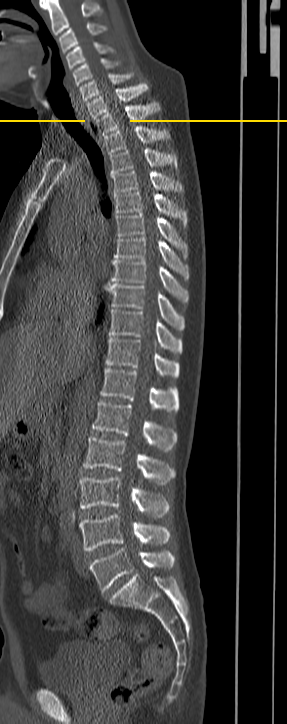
Sagittal CT along the spine; the yellow line, broken over the vertebra, marks the level of the next picture.
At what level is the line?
The line crosses the T1 vertebral body.
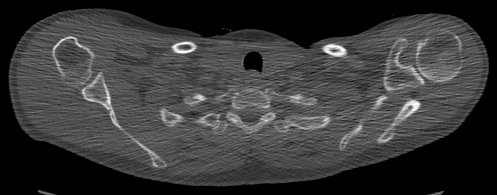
CT, axial slice, bone window.
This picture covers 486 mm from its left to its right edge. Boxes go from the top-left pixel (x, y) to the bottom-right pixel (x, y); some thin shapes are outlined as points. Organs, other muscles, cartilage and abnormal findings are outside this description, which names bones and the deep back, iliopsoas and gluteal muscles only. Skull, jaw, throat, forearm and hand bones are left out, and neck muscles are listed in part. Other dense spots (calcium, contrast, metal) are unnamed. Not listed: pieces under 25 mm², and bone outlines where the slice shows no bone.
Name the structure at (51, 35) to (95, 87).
Right humerus.
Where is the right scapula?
Outline (99, 72) (102, 72) (110, 91) (119, 124) (158, 154) (165, 162) (164, 166) (155, 166) (113, 124) (99, 104) (83, 97) (81, 88).
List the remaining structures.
Left deep back muscles: (257, 128) to (287, 158)
Left scapula: (371, 37) to (425, 142) and (340, 122) to (363, 148)
Left 2nd rib: (284, 116) to (329, 129)
Left humerus: (414, 29) to (462, 82)
Left 1st rib: (285, 95) to (315, 105)
Right deep back muscles: (213, 127) to (245, 158)
Left clavicle: (321, 44) to (348, 57)
Right 1st rib: (185, 94) to (205, 106)
Right clavicle: (171, 41) to (197, 53)
T1 vertebra: (231, 88) to (270, 109) and outline (269, 113) (275, 113) (275, 118) (263, 124) (252, 136) (226, 118) (226, 116) (238, 116) (246, 125) (253, 125) (259, 121) (260, 117) (268, 117)
Part of T2: (213, 120) to (227, 133) and (274, 120) to (287, 132)
Right 2nd rib: (160, 110) to (184, 126) and (194, 113) to (220, 126)